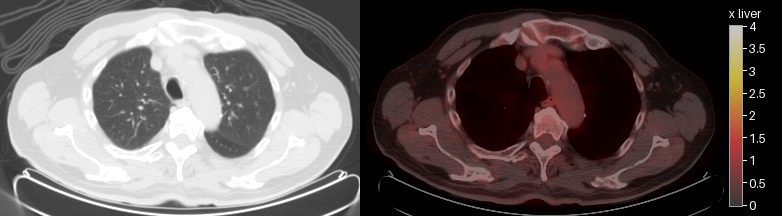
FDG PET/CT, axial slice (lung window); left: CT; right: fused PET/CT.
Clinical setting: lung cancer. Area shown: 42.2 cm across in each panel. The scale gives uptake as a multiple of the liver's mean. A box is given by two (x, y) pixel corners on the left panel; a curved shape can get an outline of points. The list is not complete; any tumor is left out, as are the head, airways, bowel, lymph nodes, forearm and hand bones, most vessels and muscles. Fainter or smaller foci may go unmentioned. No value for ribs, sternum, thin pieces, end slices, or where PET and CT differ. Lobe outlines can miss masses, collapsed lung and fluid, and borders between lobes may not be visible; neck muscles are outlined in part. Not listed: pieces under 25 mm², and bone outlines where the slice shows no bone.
Thoracic level.
The left lower lobe is at (204, 129)-(250, 158), mean uptake 0.2 times the liver's. The left upper lobe is at (204, 49)-(275, 149), mean uptake 0.2 times the liver's. Right upper lobe, (92, 46)-(173, 149), mean uptake 0.2 times the liver's. The aorta is at (181, 62)-(219, 126), mean uptake 0.6 times the liver's. Left deep back muscles (184, 155)-(208, 175): mean uptake 0.4 times the liver's. The right deep back muscles are at (151, 153)-(175, 176), mean uptake 0.4 times the liver's. Right clavicle at (157, 32)-(173, 45). Left scapula: outline (291, 135) (303, 139) (303, 145) (291, 146) (279, 161) (261, 169) (255, 177) (261, 183) (260, 186) (247, 187) (228, 183) (234, 176) (248, 174) (279, 159) (284, 154). Right scapula, outline (66, 125) (71, 126) (73, 140) (80, 150) (102, 164) (122, 168) (128, 179) (97, 180) (87, 177) (96, 174) (99, 167) (78, 151) (67, 135) (55, 132) (55, 128), mean uptake 0.4 times the liver's. Sternum at (160, 19)-(220, 42). Vertebrae (parts of three levels), (173, 107)-(195, 120) and (169, 117)-(197, 140) and outline (167, 143) (172, 143) (180, 151) (188, 146) (196, 149) (182, 162) (180, 180) (177, 178) (175, 159) (165, 146) and (149, 152)-(161, 161), mean uptake 0.7 times the liver's. The right ribs are at (127, 34)-(149, 47) and (93, 59)-(105, 76) and (84, 88)-(90, 102) and (85, 111)-(96, 129) and (107, 141)-(162, 160). Left ribs: (226, 37)-(244, 49) and (269, 74)-(278, 91) and (271, 113)-(279, 128) and (254, 139)-(267, 156).